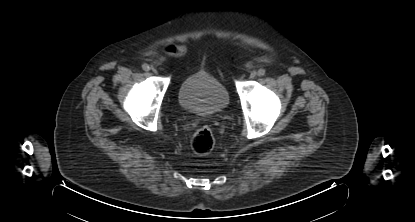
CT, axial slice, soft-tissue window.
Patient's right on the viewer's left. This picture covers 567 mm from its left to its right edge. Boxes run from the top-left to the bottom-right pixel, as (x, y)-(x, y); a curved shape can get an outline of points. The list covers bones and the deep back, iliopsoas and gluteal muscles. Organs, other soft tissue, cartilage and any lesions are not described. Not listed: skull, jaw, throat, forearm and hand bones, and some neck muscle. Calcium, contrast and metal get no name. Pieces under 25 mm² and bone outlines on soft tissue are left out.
The slice passes through the pelvis.
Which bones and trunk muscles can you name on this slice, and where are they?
Left ilium and acetabulum at (236, 81)-(280, 138). Right ilium and acetabulum at (125, 77)-(168, 130). The sacrum is at outline (174, 173) (186, 179) (207, 179) (212, 182) (223, 176) (225, 180) (222, 183) (212, 182) (207, 189) (199, 184) (192, 184) (189, 187) (184, 180) (175, 179). Left femur: (250, 90)-(270, 111). Right femur at (127, 84)-(150, 106). Left gluteus maximus: (216, 143)-(315, 194). Right gluteus maximus at (96, 138)-(178, 195). Left gluteus medius at (287, 102)-(321, 142). Right gluteus medius: (84, 95)-(111, 136). Left gluteus minimus: outline (299, 97) (304, 99) (304, 103) (294, 118) (279, 133) (271, 135) (276, 125). Right gluteus minimus: (104, 96)-(132, 125). Left iliopsoas at (261, 75)-(291, 89). The right iliopsoas is at (117, 68)-(145, 80).